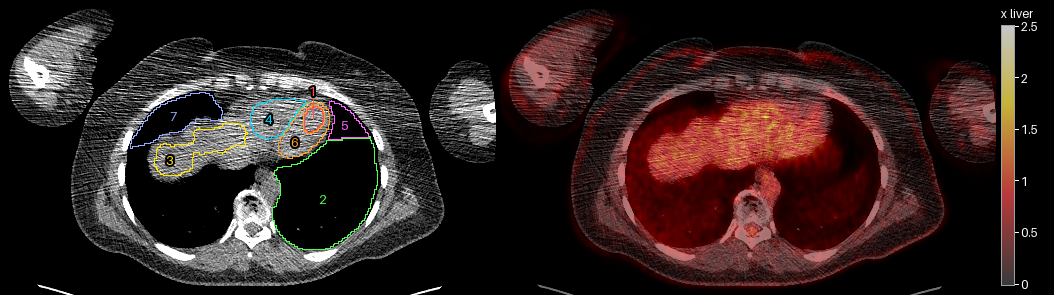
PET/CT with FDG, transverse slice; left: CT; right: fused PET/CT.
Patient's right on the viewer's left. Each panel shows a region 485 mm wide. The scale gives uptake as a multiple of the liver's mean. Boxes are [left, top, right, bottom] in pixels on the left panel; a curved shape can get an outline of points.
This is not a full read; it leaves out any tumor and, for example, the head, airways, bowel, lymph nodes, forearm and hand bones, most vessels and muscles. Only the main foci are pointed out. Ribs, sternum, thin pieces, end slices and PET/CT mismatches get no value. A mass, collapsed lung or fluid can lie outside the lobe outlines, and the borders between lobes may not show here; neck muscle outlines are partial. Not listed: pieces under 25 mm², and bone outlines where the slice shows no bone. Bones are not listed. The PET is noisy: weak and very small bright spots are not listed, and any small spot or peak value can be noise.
Level of the lung bases and upper abdomen.
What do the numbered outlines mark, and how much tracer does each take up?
1: left ventricle
2: left lower lobe, mean uptake 0.3 times the liver's
3: liver
4: right ventricle, mean uptake 1.0 times the liver's
5: left upper lobe, mean uptake 0.1 times the liver's
6: myocardium, mean uptake 1.0 times the liver's
7: right middle lobe, mean uptake 0.4 times the liver's
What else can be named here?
Right lower lobe: [125, 144, 253, 248]; mean uptake 0.5 times the liver's
Aorta: [259, 178, 279, 200]; mean uptake 0.9 times the liver's
Inferior vena cava: [220, 146, 250, 171]; mean uptake 1.1 times the liver's
Left deep back muscles: [256, 242, 300, 269]; mean uptake 0.3 times the liver's
Right deep back muscles: [203, 240, 246, 267]; mean uptake 0.3 times the liver's